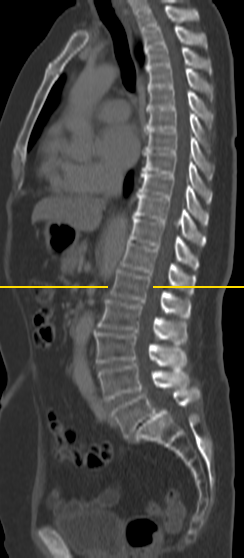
Sagittal CT along the spine; the yellow line, broken over the vertebra, marks the level of the next picture.
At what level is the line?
Level: L1.
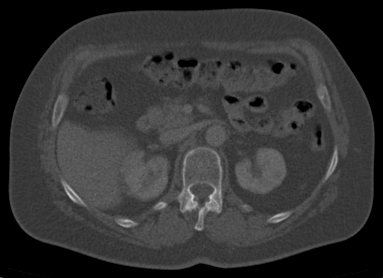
Transverse CT slice, bone window.
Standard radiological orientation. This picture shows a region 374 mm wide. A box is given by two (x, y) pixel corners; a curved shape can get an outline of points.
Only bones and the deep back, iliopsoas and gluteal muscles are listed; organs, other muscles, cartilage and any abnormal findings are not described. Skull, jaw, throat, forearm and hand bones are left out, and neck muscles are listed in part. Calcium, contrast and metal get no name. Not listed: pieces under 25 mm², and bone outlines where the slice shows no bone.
Anatomy:
Part of T12: (195, 200)-(216, 230) and (188, 200)-(196, 210)
L1 vertebra: (177, 146)-(222, 212)
Left 9th rib: (318, 88)-(330, 108)
Left 10th rib: (325, 146)-(337, 179)
Left 11th rib: (268, 211)-(291, 221)
Left 12th rib: (245, 205)-(251, 210)
Right 9th rib: (52, 96)-(67, 125)
Right 10th rib: (61, 179)-(85, 205)
Right 11th rib: (115, 219)-(136, 225)
Right 12th rib: (154, 202)-(165, 208)
Left deep back muscles: (208, 206)-(264, 242)
Right deep back muscles: (138, 209)-(193, 242)